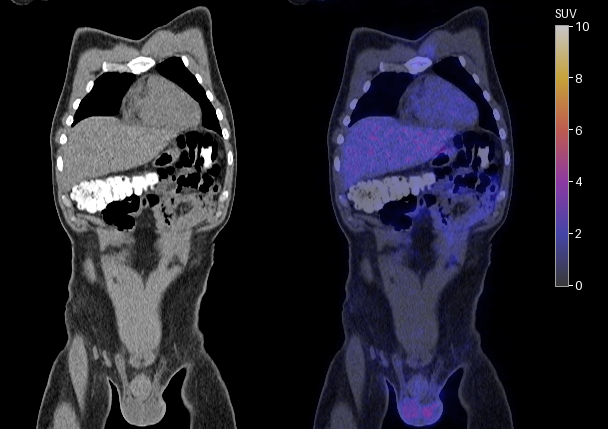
[18F]FDG PET/CT, coronal view; CT on the left, PET fused with CT on the right.
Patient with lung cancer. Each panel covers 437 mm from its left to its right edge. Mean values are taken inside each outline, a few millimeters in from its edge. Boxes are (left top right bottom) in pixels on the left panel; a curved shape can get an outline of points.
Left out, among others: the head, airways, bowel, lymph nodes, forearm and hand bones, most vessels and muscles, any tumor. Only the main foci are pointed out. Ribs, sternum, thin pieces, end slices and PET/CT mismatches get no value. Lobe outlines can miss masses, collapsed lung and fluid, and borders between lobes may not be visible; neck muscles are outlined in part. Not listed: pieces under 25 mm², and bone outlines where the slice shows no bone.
The plane lies in the front part of the trunk.
On this slice:
Liver: (63 116 175 188); SUVmean about 2.1
Left lower lobe: (213 127 220 132)
Right middle lobe: (74 84 128 123); SUVmean about 0.4
Left upper lobe: outline 169,58 179,58 182,65 195,77 214,111 218,126 208,128 202,125 202,109 199,101 189,95 178,83 169,80 157,70 156,66; SUVmean about 0.3
Right upper lobe: (94 73 134 85)
Stomach: (152 146 179 168); SUVmean about 1.0
Myocardium: (166 90 200 126); SUVmean about 1.8
Left ventricle: (175 97 196 123); SUVmean about 1.8
Right ventricle: (134 77 177 126); SUVmean about 1.5
Sternum: (128 56 153 72)
Right ribs: (103 62 106 70) and (86 82 92 91) and (73 99 79 110) and (66 116 72 125) and (60 135 65 141) and (57 157 61 169)
Left ribs: (183 56 187 66) and (196 75 200 83) and (206 92 212 100) and (216 111 221 119) and (222 129 226 138) and (227 152 231 162) and (223 191 226 194)